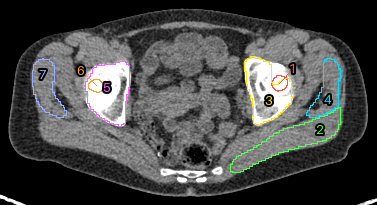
CT, axial slice, soft-tissue window.
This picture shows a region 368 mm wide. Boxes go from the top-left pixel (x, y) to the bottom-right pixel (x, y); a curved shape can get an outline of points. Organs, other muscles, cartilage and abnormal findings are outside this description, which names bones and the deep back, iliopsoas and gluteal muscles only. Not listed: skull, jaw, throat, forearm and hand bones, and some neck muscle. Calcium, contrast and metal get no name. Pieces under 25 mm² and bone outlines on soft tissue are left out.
Pelvic level.
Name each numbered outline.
1: left femur
2: left gluteus maximus
3: left ilium and acetabulum
4: left gluteus medius
5: right ilium and acetabulum
6: right femur
7: right gluteus medius
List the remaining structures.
Sacrum: (161, 169) to (205, 181) and (212, 167) to (221, 174)
Right gluteus maximus: outline (42, 113) (89, 125) (134, 147) (155, 165) (160, 177) (149, 177) (128, 164) (88, 149) (50, 141) (41, 131)
Left gluteus minimus: (289, 56) to (318, 112)
Right gluteus minimus: outline (65, 72) (68, 73) (74, 91) (92, 115) (73, 106) (62, 94) (59, 81)
Left iliopsoas: (256, 35) to (297, 60)
Right iliopsoas: (79, 36) to (121, 61)